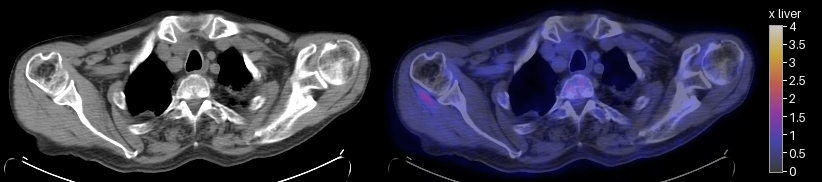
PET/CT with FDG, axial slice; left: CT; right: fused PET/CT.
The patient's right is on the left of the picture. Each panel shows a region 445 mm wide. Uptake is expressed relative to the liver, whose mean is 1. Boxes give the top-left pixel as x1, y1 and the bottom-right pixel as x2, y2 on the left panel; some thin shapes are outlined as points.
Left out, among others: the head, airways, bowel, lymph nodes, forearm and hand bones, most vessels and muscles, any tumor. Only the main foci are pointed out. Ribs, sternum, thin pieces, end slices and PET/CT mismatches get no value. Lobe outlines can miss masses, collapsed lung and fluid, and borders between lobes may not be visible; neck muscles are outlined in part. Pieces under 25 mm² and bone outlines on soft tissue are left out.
Lower neck and top of the chest.
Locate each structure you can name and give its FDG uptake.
| Structure | Location | Uptake |
|---|---|---|
| left upper lobe | x1=218 y1=49 x2=250 y2=89 | - |
| right upper lobe | x1=126 y1=55 x2=172 y2=114 | mean uptake 0.2 times the liver's |
| left deep back muscles | x1=199 y1=118 x2=224 y2=140 | mean uptake 0.3 times the liver's |
| right deep back muscles | x1=162 y1=119 x2=190 y2=144 | mean uptake 0.3 times the liver's |
| left clavicle | x1=209 y1=17 x2=238 y2=37 | mean uptake 0.3 times the liver's |
| right clavicle | x1=154 y1=21 x2=176 y2=41 | mean uptake 0.4 times the liver's |
| left humerus | x1=318 y1=40 x2=358 y2=84 | mean uptake 0.3 times the liver's |
| right humerus | x1=25 y1=52 x2=69 y2=96 | mean uptake 0.2 times the liver's |
| left scapula | outline 310,45 315,50 306,58 304,64 308,70 317,70 326,85 310,90 316,104 301,115 283,137 265,142 256,131 266,127 286,107 293,91 292,76 299,54 | mean uptake 0.5 times the liver's |
| right scapula | outline 71,80 82,99 83,112 88,121 128,151 135,151 134,156 127,156 120,147 93,132 70,105 59,104 54,100 | mean uptake 0.5 times the liver's |
| sternum | x1=166 y1=16 x2=183 y2=31 and x1=204 y1=15 x2=213 y2=27 | - |
| vertebrae (parts of two levels) | x1=177 y1=76 x2=209 y2=98 and x1=200 y1=101 x2=224 y2=121 and x1=168 y1=102 x2=191 y2=119 and x1=190 y1=112 x2=200 y2=122 | mean uptake 0.9 times the liver's |
| right ribs | outline 149,41 151,41 152,45 148,55 133,72 130,72 131,66 135,62 135,58 144,51 and x1=115 y1=92 x2=125 y2=108 and x1=164 y1=97 x2=177 y2=113 and x1=131 y1=123 x2=149 y2=133 | - |
| left ribs | x1=244 y1=54 x2=259 y2=79 and x1=250 y1=97 x2=262 y2=109 and x1=212 y1=99 x2=239 y2=123 | - |